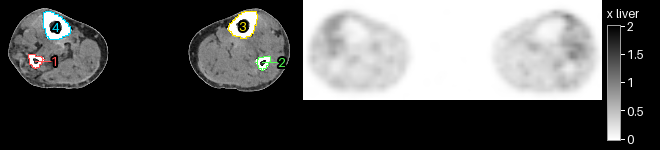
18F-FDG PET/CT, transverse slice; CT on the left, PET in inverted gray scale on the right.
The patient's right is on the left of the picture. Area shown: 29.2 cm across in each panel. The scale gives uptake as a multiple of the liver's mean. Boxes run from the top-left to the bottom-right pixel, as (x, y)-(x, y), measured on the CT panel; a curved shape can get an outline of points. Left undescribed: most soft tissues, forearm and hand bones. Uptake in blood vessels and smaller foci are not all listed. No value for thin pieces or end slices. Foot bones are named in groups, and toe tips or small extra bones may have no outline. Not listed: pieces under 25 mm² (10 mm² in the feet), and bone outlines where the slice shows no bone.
Lower legs.
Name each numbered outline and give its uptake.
1: right fibula
2: left fibula
3: left tibia, mean uptake 0.2 times the liver's
4: right tibia, mean uptake 0.2 times the liver's